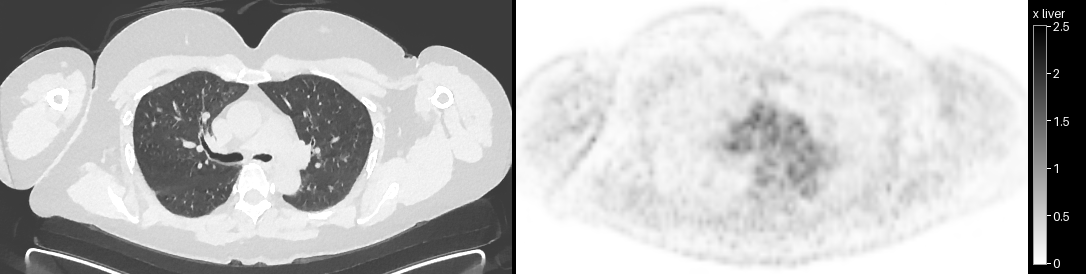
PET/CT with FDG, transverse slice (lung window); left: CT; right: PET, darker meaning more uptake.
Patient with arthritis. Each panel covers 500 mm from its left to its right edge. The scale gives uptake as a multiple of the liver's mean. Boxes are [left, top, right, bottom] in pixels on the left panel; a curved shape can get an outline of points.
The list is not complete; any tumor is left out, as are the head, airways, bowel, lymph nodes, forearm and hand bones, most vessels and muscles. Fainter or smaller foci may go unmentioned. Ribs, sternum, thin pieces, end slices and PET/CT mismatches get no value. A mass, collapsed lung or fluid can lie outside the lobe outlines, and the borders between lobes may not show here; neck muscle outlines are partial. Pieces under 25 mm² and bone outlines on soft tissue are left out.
The slice passes through the chest.
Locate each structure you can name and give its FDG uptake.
| Structure | Location | Uptake |
|---|---|---|
| left lower lobe | [282, 170, 355, 212] | mean uptake 0.3 times the liver's |
| right lower lobe | [153, 165, 241, 216] | mean uptake 0.2 times the liver's |
| left upper lobe | [258, 73, 374, 178] | mean uptake 0.2 times the liver's |
| right upper lobe | [132, 70, 248, 190] | mean uptake 0.2 times the liver's |
| aorta | [227, 102, 261, 135] and [273, 165, 300, 193] | mean uptake 1.0 times the liver's |
| pulmonary artery | [243, 114, 303, 167] | mean uptake 0.9 times the liver's |
| left deep back muscles | [260, 211, 297, 235] | mean uptake 0.3 times the liver's |
| right deep back muscles | [215, 213, 250, 235] | mean uptake 0.4 times the liver's |
| left humerus | [431, 85, 453, 107] | mean uptake 0.3 times the liver's |
| right humerus | [46, 87, 68, 111] | mean uptake 0.3 times the liver's |
| left scapula | [359, 182, 398, 223] | - |
| right scapula | [109, 188, 137, 221] | - |
| sternum | [236, 69, 270, 83] | - |
| vertebra | [238, 163, 268, 198] and [235, 200, 270, 222] | mean uptake 0.6 times the liver's |
| right ribs | [134, 86, 151, 98] and [123, 111, 131, 124] and [126, 143, 133, 172] | - |
| left ribs | [312, 71, 337, 81] and [361, 97, 374, 110] and [374, 123, 382, 136] and [368, 149, 376, 175] and [270, 185, 274, 193] and [301, 211, 331, 218] | - |